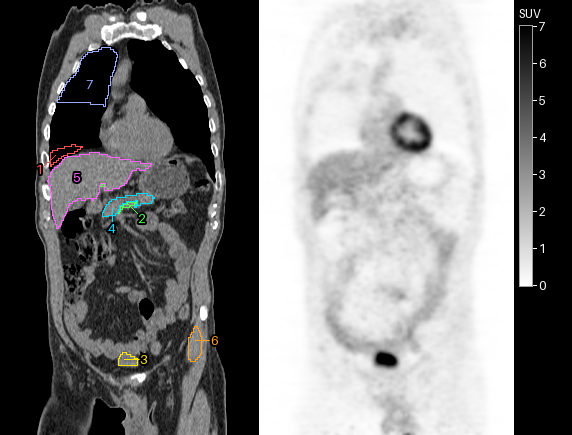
PET/CT with FDG, coronal view; left: CT; right: PET, darker meaning more uptake.
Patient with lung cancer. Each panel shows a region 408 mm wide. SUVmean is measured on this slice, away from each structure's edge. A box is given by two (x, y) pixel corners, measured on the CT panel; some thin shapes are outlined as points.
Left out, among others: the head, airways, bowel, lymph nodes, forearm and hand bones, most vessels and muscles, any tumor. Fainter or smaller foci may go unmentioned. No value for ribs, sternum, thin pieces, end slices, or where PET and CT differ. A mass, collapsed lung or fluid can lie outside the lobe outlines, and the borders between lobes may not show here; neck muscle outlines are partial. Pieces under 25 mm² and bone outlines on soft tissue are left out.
The plane lies in the front part of the trunk.
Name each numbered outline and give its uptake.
1: right lower lobe
2: portal and splenic vein
3: urinary bladder, peak over SUV 7, where the scale ends
4: pancreas, SUVmean about 1.6
5: liver, SUVmean about 2.4
6: left iliopsoas, SUVmean about 0.8
7: right upper lobe, SUVmean about 0.6
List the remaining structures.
Gallbladder: (68, 199)-(84, 209)
Left lower lobe: (178, 122)-(214, 179); SUVmean about 0.2
Right middle lobe: (50, 103)-(105, 151); SUVmean about 0.3
Left upper lobe: (128, 39)-(206, 143); SUVmean about 0.4
Stomach: (138, 157)-(189, 198); SUVmean about 0.7
Myocardium: outline (143, 116) (157, 116) (171, 127) (175, 141) (167, 155) (148, 156) (139, 149) (134, 140) (133, 126); SUVmean about 4.7
Right atrium: (97, 107)-(112, 147); SUVmean about 1.6
Left ventricle: (141, 122)-(169, 153); SUVmean about 4.2
Right ventricle: (111, 101)-(145, 156); SUVmean about 2.1
Aorta: (111, 62)-(129, 98); SUVmean about 1.6
Pulmonary artery: (127, 94)-(145, 106); SUVmean about 1.5
Left ilium: (200, 306)-(206, 320)
Left pubic bone near the pubic tubercle: (131, 373)-(145, 381)
Left clavicle: (137, 13)-(145, 21)
Right clavicle: (110, 17)-(114, 21)
Sternum: (110, 22)-(142, 42)
Right ribs: (73, 62)-(78, 72) and (57, 82)-(63, 93) and (48, 103)-(54, 115) and (43, 126)-(49, 138) and (41, 152)-(47, 166) and (43, 184)-(49, 194)
Left ribs: (156, 26)-(160, 36) and (162, 41)-(170, 50) and (179, 60)-(186, 68) and (195, 75)-(201, 85) and (204, 96)-(209, 106) and (209, 120)-(214, 130) and (211, 142)-(217, 155) and (215, 171)-(220, 186) and (213, 204)-(216, 207)